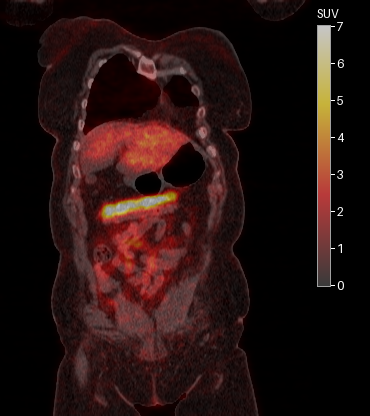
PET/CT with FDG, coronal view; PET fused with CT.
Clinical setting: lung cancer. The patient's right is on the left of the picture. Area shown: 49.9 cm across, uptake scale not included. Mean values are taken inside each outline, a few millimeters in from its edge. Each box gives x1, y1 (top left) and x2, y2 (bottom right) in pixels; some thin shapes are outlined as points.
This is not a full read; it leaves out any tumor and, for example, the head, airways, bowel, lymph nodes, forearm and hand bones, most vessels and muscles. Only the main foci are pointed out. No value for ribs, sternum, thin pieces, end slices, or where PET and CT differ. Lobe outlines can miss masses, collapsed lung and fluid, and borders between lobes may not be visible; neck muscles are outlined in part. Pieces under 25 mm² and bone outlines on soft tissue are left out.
The plane lies in the front part of the trunk.
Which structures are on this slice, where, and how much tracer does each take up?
Anatomy and uptake:
Gallbladder: x1=85 y1=172 x2=95 y2=183
Liver: x1=80 y1=122 x2=189 y2=175; SUVmean about 2.3
Right middle lobe: x1=84 y1=86 x2=158 y2=132; SUVmean about 0.4
Left upper lobe: x1=165 y1=77 x2=196 y2=104
Right upper lobe: x1=92 y1=54 x2=157 y2=91; SUVmean about 0.3
Stomach: x1=124 y1=141 x2=205 y2=194; SUVmean about 0.1; in or next to it: peak over SUV 7, where the scale ends
Sternum: x1=138 y1=52 x2=156 y2=78
Right ribs: x1=99 y1=60 x2=105 y2=66 and x1=88 y1=79 x2=92 y2=87 and x1=82 y1=99 x2=86 y2=108 and x1=79 y1=120 x2=83 y2=130 and x1=74 y1=141 x2=78 y2=149 and x1=72 y1=165 x2=79 y2=175
Left ribs: x1=180 y1=67 x2=184 y2=72 and x1=192 y1=86 x2=199 y2=95 and x1=197 y1=109 x2=203 y2=115 and x1=200 y1=129 x2=205 y2=138 and x1=208 y1=146 x2=215 y2=155
There is also increased uptake at x1=102 y1=193 x2=174 y2=216 (peak over SUV 7, where the scale ends).